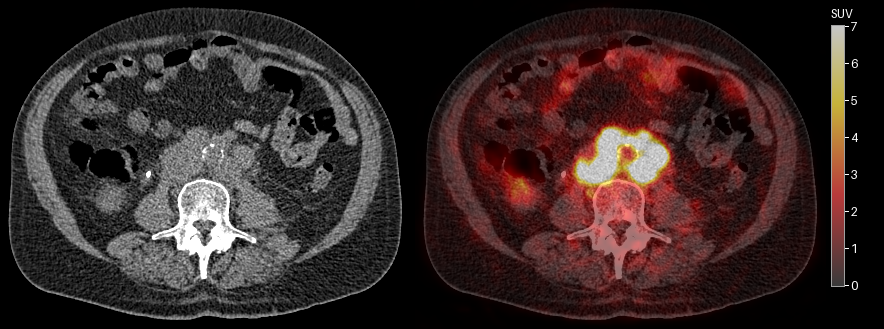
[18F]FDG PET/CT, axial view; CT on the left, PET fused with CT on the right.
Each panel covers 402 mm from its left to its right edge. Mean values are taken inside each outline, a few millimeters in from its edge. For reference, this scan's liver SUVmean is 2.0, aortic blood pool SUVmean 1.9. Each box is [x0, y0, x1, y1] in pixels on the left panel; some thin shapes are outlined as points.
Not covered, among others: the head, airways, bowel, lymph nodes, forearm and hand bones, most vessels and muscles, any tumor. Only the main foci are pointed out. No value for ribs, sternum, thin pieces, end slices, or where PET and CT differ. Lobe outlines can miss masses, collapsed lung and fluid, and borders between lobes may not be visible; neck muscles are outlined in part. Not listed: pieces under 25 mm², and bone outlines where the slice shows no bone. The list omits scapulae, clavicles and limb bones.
The slice passes through the abdomen.
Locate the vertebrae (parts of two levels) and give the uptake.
Outline 200,179 226,188 229,196 227,220 236,230 252,236 253,243 236,237 224,250 222,239 216,233 211,235 217,222 209,218 190,222 196,232 183,242 186,244 184,249 177,247 173,235 153,238 154,234 170,230 179,223 179,193 184,185 and outline 194,236 198,239 199,246 204,248 210,244 214,236 221,242 221,249 216,247 207,254 203,278 200,276 199,254 196,250 191,253 187,247 187,243 189,245; SUVmean 1.9.
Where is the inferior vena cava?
At [184, 159, 200, 173].
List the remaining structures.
Right deep back muscles: [124, 243, 195, 287]; SUVmean 0.8
Right kidney: [99, 189, 120, 210]
Left deep back muscles: [212, 245, 277, 289]; SUVmean 1.0
Left psoas: [236, 182, 275, 228]; SUVmean 1.2
Right psoas: [135, 183, 172, 228]; SUVmean 1.3
Aorta: [203, 145, 223, 167]
There is increased uptake at [159, 127, 254, 186] (peak above SUV 7, the top of the scale).